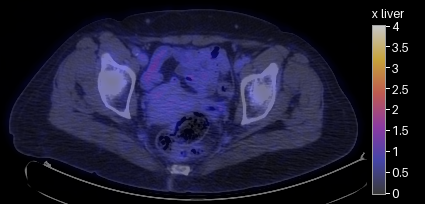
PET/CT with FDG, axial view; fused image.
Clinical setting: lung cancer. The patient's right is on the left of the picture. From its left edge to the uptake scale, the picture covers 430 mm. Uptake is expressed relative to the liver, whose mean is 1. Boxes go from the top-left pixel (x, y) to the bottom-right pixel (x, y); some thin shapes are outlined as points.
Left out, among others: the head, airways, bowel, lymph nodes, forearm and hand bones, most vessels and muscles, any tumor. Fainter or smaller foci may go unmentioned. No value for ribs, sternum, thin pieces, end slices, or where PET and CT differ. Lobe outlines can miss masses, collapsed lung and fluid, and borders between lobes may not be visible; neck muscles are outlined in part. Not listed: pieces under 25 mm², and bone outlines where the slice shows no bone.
Pelvic level.
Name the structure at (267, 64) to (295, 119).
Left gluteus minimus, about 0.3 x liver.
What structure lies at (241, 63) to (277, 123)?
Left iliac bone and acetabulum, about 0.4 x liver.
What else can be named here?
Left external iliac or femoral vein: (233, 60) to (243, 72)
Right iliac bone and acetabulum: (98, 53) to (135, 118); about 0.5 x liver
Right gluteus minimus: (78, 51) to (102, 106); about 0.3 x liver
Right iliopsoas muscle: (102, 37) to (136, 68); about 0.4 x liver
Coccyx or lowest sacrum: (170, 165) to (189, 174)
Left iliopsoas muscle: (241, 48) to (282, 74); about 0.3 x liver
Right gluteus medius: (55, 52) to (83, 110); about 0.3 x liver
Left external iliac or femoral artery: (242, 57) to (249, 63)
Right external iliac or femoral vein: (137, 54) to (147, 66)
Left gluteus medius: (282, 66) to (319, 126); about 0.2 x liver
Right gluteus maximus: outline (56, 97) (73, 112) (126, 135) (154, 159) (156, 168) (150, 170) (132, 163) (54, 124) (50, 112); about 0.3 x liver
Left gluteus maximus: outline (318, 118) (318, 134) (307, 143) (262, 152) (221, 169) (204, 169) (210, 159) (252, 136) (285, 130); about 0.2 x liver
Right external iliac or femoral artery: (132, 48) to (139, 55)